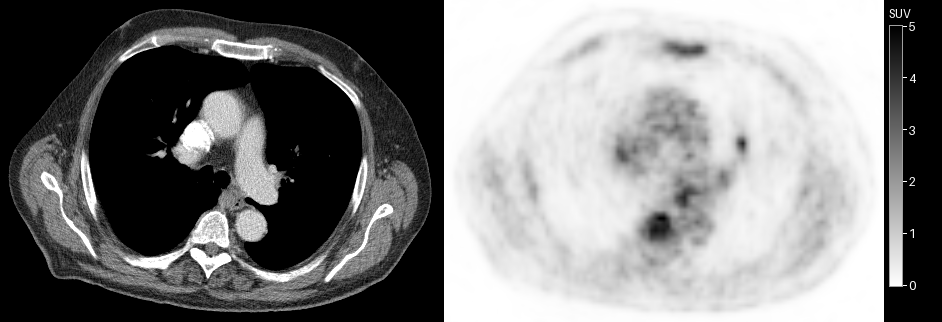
[18F]FDG PET/CT, transverse slice; left: CT; right: PET, darker meaning more uptake.
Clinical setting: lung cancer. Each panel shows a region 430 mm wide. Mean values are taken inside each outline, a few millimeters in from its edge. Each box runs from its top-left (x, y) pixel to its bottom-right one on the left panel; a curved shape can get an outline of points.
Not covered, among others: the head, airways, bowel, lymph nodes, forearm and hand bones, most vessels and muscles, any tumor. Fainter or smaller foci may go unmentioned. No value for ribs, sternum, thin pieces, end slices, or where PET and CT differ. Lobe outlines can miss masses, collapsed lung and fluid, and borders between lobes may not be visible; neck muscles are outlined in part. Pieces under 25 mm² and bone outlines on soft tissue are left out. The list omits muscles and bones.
Thoracic level.
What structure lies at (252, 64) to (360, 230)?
Left upper lobe, SUVmean about 0.5.
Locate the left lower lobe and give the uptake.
At (246, 204) to (331, 268); SUVmean about 0.4.
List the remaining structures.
Aorta: (203, 91) to (240, 137) and (235, 209) to (266, 240); SUVmean about 2.0
Pulmonary artery: (237, 118) to (277, 203); SUVmean about 1.8
Right upper lobe: (89, 46) to (246, 211); SUVmean about 0.5
Right lower lobe: (107, 184) to (217, 254); SUVmean about 0.4
A focus of increased uptake lies in the chest, left of the midline, next to the pulmonary artery, at (235, 191) to (243, 204); peak SUV 4.2 in this picture.